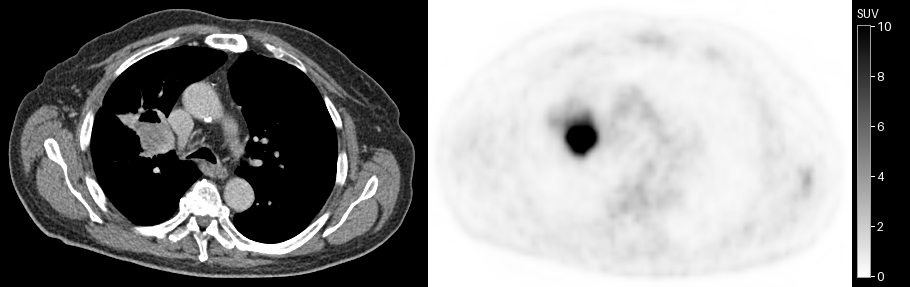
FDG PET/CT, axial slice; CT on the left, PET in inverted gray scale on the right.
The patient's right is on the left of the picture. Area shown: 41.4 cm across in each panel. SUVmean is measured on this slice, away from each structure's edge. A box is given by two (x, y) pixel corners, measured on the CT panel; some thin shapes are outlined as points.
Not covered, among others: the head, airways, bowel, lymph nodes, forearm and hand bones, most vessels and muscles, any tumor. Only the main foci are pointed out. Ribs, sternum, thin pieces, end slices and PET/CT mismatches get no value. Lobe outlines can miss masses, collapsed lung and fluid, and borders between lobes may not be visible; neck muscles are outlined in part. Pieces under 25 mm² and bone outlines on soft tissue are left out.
Thoracic level.
Left lower lobe (235, 175)-(326, 242): SUVmean 0.5. Right lower lobe (104, 172)-(200, 223): SUVmean 0.6. The left upper lobe is at (228, 52)-(337, 195), SUVmean 0.5. Right upper lobe (91, 47)-(226, 191): SUVmean 0.7. Aorta (182, 82)-(223, 121) and (224, 176)-(254, 211): SUVmean 1.8. Left deep back muscles, (208, 241)-(240, 260), SUVmean 1.3. Right deep back muscles (162, 236)-(197, 255): SUVmean 1.1. Left scapula at outline (373, 176) (377, 179) (374, 193) (354, 205) (339, 226) (324, 234) (327, 229) (340, 221) (350, 205) (360, 197). The right scapula is at outline (49, 138) (58, 146) (70, 185) (99, 220) (91, 218) (87, 208) (69, 188) (62, 167) (47, 154) (44, 142), SUVmean 1.1. Sternum: (205, 33)-(246, 51). Vertebrae (parts of two levels) (187, 179)-(224, 215) and (187, 218)-(198, 229) and (207, 221)-(234, 248) and (170, 229)-(187, 240) and (195, 236)-(206, 260): SUVmean 2.2. Right ribs at outline (168, 39) (170, 39) (170, 43) (164, 44) (157, 51) (139, 58) (120, 74) (116, 74) (119, 67) (128, 59) and (81, 113)-(92, 149) and (87, 178)-(106, 211) and outline (183, 204) (188, 216) (163, 236) (146, 235) (146, 232) (138, 229) (169, 221) (177, 215). The left ribs are at (290, 56)-(304, 71) and (325, 98)-(341, 128) and (336, 153)-(346, 185) and outline (227, 209) (234, 228) (247, 239) (261, 244) (284, 243) (322, 216) (326, 215) (326, 218) (314, 234) (294, 249) (264, 252) (236, 245) (219, 221).
There is a focus of increased uptake in the right lung field, in or next to the right upper lobe (peak above SUV 10, the top of the scale), at (126, 110)-(172, 158).